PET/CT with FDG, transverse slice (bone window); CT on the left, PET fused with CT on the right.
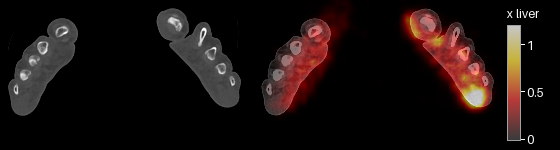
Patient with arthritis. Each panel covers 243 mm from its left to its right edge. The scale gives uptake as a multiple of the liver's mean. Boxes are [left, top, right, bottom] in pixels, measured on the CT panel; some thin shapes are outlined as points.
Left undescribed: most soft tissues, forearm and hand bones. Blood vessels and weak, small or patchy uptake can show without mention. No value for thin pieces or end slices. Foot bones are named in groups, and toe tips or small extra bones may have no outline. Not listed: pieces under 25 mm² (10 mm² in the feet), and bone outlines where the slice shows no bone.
Ankle or foot level.
Structures:
- Left metatarsal and toe bones: [168, 16, 181, 30] and [198, 27, 206, 46] and [205, 47, 217, 61] and [218, 64, 226, 73] and [230, 77, 233, 86]
- Right metatarsal and toe bones: [29, 40, 48, 66] and [55, 25, 68, 36] and [19, 70, 29, 81] and [13, 87, 18, 95]
There is a focus of increased uptake in the left ankle or foot (peak above 1.2 times the liver's mean, the top of the scale), at [210, 85, 231, 106]. Blood vessels and other physiologic uptake can look like this, as can disease.